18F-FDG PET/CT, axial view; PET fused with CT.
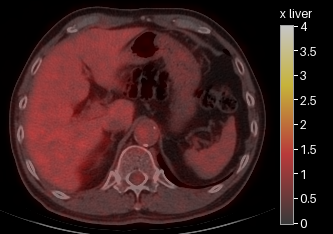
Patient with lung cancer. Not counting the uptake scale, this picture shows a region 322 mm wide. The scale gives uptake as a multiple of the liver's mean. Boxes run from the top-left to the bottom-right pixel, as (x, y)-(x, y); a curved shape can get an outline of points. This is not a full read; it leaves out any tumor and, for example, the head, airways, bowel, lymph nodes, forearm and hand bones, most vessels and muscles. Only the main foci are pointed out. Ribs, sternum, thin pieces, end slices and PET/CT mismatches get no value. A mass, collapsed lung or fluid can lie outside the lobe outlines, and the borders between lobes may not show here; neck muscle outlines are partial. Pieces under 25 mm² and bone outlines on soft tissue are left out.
Abdominal level.
Anatomy and uptake:
- Right adrenal gland: (109, 132)-(115, 146)
- Liver: (23, 28)-(143, 190); here 1.0 times the whole liver's mean
- Left lower lobe: (158, 156)-(180, 184)
- Spleen: (185, 118)-(235, 178); mean uptake 0.7 times the liver's
- Stomach: (123, 29)-(199, 129); mean uptake 0.5 times the liver's
- Aorta: (134, 121)-(158, 145); mean uptake 0.8 times the liver's
- Inferior vena cava: (103, 120)-(122, 129)
- Portal and splenic vein: (86, 101)-(104, 117) and (194, 138)-(207, 145)
- Left deep back muscles: (142, 189)-(204, 211); mean uptake 0.3 times the liver's
- Right deep back muscles: (75, 192)-(132, 211); mean uptake 0.4 times the liver's
- Vertebra: (114, 146)-(158, 196); mean uptake 0.5 times the liver's
- Right ribs: (31, 59)-(40, 74) and (19, 96)-(26, 109) and (17, 126)-(22, 142) and (26, 160)-(37, 178) and (101, 171)-(116, 189) and (52, 191)-(68, 198)
- Left ribs: (235, 59)-(243, 73) and (246, 93)-(253, 105) and (251, 121)-(256, 135) and (238, 155)-(248, 171) and (157, 170)-(175, 188) and (209, 184)-(222, 192)